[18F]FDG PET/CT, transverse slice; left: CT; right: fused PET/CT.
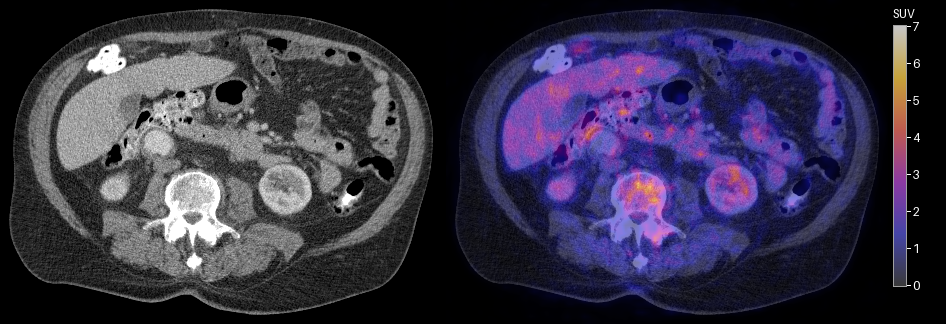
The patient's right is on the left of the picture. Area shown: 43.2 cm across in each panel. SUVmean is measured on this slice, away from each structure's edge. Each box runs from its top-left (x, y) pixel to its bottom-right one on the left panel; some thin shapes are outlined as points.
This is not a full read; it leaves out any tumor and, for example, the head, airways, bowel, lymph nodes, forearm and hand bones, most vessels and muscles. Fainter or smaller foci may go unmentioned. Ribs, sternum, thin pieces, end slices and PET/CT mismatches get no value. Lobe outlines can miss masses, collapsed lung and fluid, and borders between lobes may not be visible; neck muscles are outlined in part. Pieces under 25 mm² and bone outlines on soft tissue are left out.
The slice passes through the abdomen.
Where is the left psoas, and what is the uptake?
At (228, 179) to (253, 221); SUVmean 1.1.
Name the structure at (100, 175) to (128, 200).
Right kidney, SUVmean 2.6.
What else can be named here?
Gallbladder: (119, 93) to (139, 121); SUVmean 1.2
Inferior vena cava: (154, 158) to (179, 172); SUVmean 1.9
Left deep back muscles: (200, 236) to (269, 280); SUVmean 1.2
Vertebrae (parts of two levels): (143, 171) to (238, 243) and (173, 227) to (184, 238) and (199, 228) to (210, 240) and (188, 255) to (201, 266); SUVmean 3.0
Right deep back muscles: (116, 232) to (187, 274); SUVmean 1.2
Pancreas: (220, 127) to (236, 137)
Liver: outline (182, 54) (222, 59) (232, 62) (235, 69) (221, 80) (190, 89) (165, 87) (153, 97) (138, 92) (125, 95) (119, 101) (118, 110) (127, 123) (119, 137) (95, 160) (75, 169) (63, 166) (57, 152) (57, 127) (63, 107) (77, 91) (96, 79) (116, 75) (133, 65); SUVmean 2.4
Aorta: (149, 131) to (167, 146)
Left kidney: (259, 164) to (310, 214); SUVmean 2.6
Right psoas: (142, 175) to (165, 212); SUVmean 1.0
Stomach: (211, 78) to (255, 110); SUVmean 0.9
On PET there is increased uptake at (287, 170) to (292, 179), in or next to the left kidney (peak SUV 4.3 in this picture).